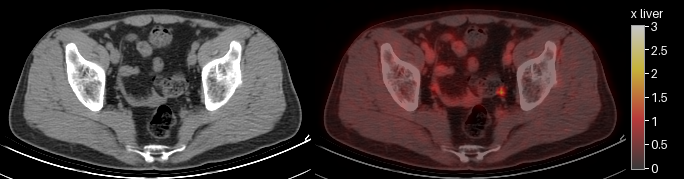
FDG PET/CT, axial view; left: CT; right: fused PET/CT.
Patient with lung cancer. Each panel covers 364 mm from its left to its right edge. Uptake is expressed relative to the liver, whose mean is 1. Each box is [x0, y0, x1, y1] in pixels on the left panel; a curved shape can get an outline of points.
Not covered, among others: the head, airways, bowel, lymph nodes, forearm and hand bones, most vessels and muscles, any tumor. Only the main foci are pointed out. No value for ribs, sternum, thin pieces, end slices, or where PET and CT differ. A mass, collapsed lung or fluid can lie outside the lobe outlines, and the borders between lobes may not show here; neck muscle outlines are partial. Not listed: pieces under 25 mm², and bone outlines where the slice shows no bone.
Pelvic level.
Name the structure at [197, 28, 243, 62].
Left iliopsoas, mean uptake 0.3 times the liver's.
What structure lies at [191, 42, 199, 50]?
Left external iliac artery.
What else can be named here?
Right ilium: [66, 44, 104, 111]; mean uptake 0.4 times the liver's
Left gluteus medius: [233, 43, 279, 110]; mean uptake 0.3 times the liver's
Right gluteus medius: [29, 52, 58, 108]; mean uptake 0.3 times the liver's
Right gluteus maximus: outline 29,99 51,111 103,127 123,147 126,157 117,158 92,146 41,131 26,116; mean uptake 0.3 times the liver's
Right external iliac vein: [110, 49, 119, 63]
Left ilium and acetabulum: [202, 41, 241, 110]; mean uptake 0.3 times the liver's
Right gluteus minimus: [49, 45, 77, 102]; mean uptake 0.4 times the liver's
Left gluteus maximus: outline 279,94 282,109 268,128 224,142 200,154 187,153 193,141 211,125 230,116 245,113; mean uptake 0.3 times the liver's
Left gluteus minimus: outline 250,43 254,44 250,56 254,72 252,87 243,99 229,104 241,83 247,46; mean uptake 0.4 times the liver's
Left external iliac vein: [187, 50, 195, 65]
Sacrum: [128, 145, 184, 161]
Right external iliac artery: [106, 43, 112, 49]
Right iliopsoas: [62, 31, 107, 66]; mean uptake 0.4 times the liver's